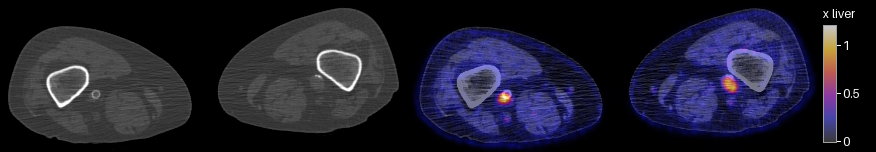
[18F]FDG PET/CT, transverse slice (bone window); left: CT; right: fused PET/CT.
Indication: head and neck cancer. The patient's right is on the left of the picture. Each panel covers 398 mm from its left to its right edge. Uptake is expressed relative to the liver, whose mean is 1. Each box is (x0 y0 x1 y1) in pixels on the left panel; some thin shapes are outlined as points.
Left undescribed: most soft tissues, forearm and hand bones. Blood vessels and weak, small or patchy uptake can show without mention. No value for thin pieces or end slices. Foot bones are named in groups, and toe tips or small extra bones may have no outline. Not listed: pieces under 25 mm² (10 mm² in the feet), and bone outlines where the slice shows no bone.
Thigh level.
The left femur is at (315 49 361 91), mean uptake 0.1 times the liver's. Right femur (46 65 89 107): mean uptake 0.1 times the liver's.